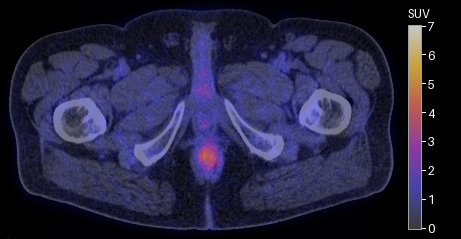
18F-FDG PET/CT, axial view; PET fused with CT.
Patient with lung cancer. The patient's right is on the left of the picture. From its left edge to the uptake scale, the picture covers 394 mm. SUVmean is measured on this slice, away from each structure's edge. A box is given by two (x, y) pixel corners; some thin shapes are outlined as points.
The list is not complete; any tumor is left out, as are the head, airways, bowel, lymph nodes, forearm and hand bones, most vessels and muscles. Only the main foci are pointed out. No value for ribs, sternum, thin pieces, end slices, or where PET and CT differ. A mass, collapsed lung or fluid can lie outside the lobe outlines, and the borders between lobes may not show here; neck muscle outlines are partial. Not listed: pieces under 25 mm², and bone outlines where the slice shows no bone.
The slice passes through the pelvis.
Left gluteus maximus (243, 143)-(367, 209): SUVmean 0.6. Right gluteus maximus (45, 151)-(171, 212): SUVmean 0.5. The left iliopsoas is at (297, 76)-(315, 95), SUVmean 0.8. Right iliopsoas: (92, 88)-(105, 104). The left inferior pubic (ischiopubic) ramus and ischium are at outline (224, 99) (231, 102) (235, 112) (250, 127) (282, 138) (283, 147) (277, 157) (266, 160) (250, 150) (233, 126), SUVmean 1.0. Right inferior pubic (ischiopubic) ramus and ischium outline (181, 101) (182, 117) (171, 143) (162, 157) (146, 166) (135, 157) (135, 145) (145, 144) (162, 133): SUVmean 0.9. Left femur, (299, 89)-(351, 134), SUVmean 0.7. Right femur (53, 98)-(106, 143): SUVmean 0.7.
There is also increased uptake at (201, 152)-(207, 158) (peak SUV 4.4 in this picture), outside the named organs.